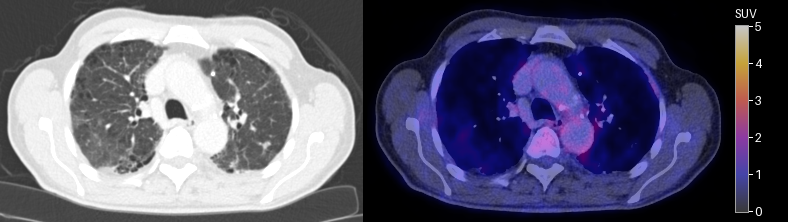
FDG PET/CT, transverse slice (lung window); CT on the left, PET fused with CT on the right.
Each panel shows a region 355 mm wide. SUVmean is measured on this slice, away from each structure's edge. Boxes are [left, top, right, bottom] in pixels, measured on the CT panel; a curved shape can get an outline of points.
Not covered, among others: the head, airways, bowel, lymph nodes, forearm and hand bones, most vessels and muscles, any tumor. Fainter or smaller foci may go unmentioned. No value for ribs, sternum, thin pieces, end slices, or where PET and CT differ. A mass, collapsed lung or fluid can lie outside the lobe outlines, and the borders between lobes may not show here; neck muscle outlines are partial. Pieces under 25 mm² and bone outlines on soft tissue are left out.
The slice passes through the chest.
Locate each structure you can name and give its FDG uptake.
The left lower lobe is at [211, 152, 249, 173]. Right lower lobe: outline 153,149 154,156 152,157 152,153 149,155 142,162 143,166 138,160 136,161 138,168 135,171 121,174 104,171 110,164 122,160 134,161. Left upper lobe, [199, 49, 292, 170], SUVmean 0.7. The right upper lobe is at [70, 40, 164, 170], SUVmean 0.8. Aorta, [167, 61, 226, 153], SUVmean 1.2. Left deep back muscles [184, 175, 215, 196]: SUVmean 0.5. Right deep back muscles, [144, 175, 174, 196], SUVmean 0.6. The left scapula is at outline 314,132 321,132 323,137 320,141 315,141 310,145 309,157 305,165 285,179 274,190 270,200 262,202 262,199 284,177 304,162 307,156 307,143. The right scapula is at outline 41,118 50,120 55,155 74,174 83,189 83,194 78,192 73,176 54,158 51,152 50,136 39,126. The sternum is at [164, 26, 208, 48]. The vertebra is at [161, 127, 192, 157] and [161, 164, 197, 188], SUVmean 1.6. Right ribs: [111, 31, 132, 42] and [65, 64, 77, 99] and [65, 129, 75, 156] and [81, 164, 98, 180]. Left ribs: [236, 40, 269, 62] and [293, 101, 297, 131] and [284, 140, 292, 157] and [262, 163, 278, 177].